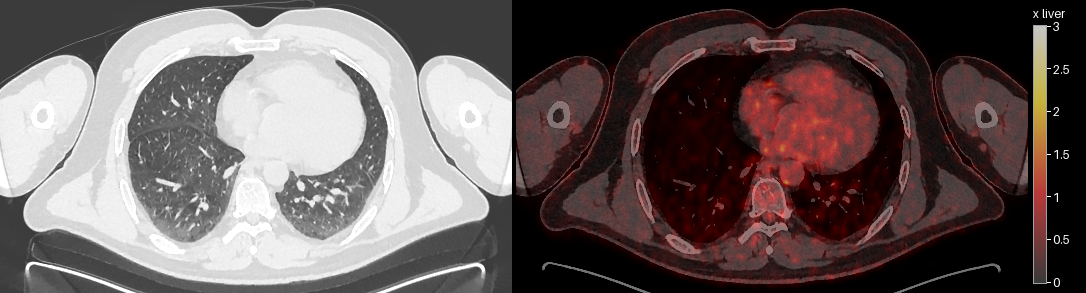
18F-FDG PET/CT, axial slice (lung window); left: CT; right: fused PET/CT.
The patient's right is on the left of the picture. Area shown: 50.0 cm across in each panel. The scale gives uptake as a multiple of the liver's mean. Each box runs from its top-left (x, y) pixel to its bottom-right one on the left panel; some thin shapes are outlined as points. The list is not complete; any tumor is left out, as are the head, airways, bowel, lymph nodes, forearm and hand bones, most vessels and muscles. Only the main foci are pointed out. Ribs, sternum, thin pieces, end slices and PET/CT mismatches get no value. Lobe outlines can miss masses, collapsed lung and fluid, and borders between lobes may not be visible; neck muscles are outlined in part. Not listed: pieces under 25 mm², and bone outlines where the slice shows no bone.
Thoracic level.
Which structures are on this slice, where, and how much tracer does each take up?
The left lower lobe is at (276, 165) to (377, 239). The right lower lobe is at (127, 124) to (243, 242). Right middle lobe: (127, 55) to (252, 138). Left upper lobe, (341, 62) to (387, 179), mean uptake 0.1 times the liver's. Myocardium, outline (334, 91) (350, 92) (359, 99) (364, 109) (364, 128) (348, 158) (334, 167) (314, 168) (306, 164) (304, 157) (323, 160) (336, 154) (351, 136) (354, 111) (344, 101) (334, 102) (308, 118) (295, 113) (292, 108), mean uptake 0.5 times the liver's. Left atrium (246, 132) to (303, 159): mean uptake 0.8 times the liver's. The right atrium is at (221, 82) to (262, 136), mean uptake 0.8 times the liver's. The left ventricle is at (283, 102) to (353, 159), mean uptake 0.7 times the liver's. The right ventricle is at (260, 63) to (337, 107), mean uptake 0.7 times the liver's. The aorta is at (264, 161) to (287, 186) and (264, 107) to (278, 123), mean uptake 0.8 times the liver's. Left deep back muscles (258, 234) to (300, 259): mean uptake 0.3 times the liver's. Right deep back muscles, (209, 234) to (248, 259), mean uptake 0.4 times the liver's. Left humerus (459, 101) to (483, 127): mean uptake 0.1 times the liver's. Right humerus (30, 101) to (52, 129): mean uptake 0.1 times the liver's. Sternum: (236, 38) to (278, 51). The vertebrae (parts of two levels) are at (235, 177) to (272, 216) and (233, 223) to (271, 238) and (250, 247) to (255, 253), mean uptake 0.7 times the liver's. Right ribs at outline (177, 51) (181, 56) (158, 70) (153, 75) (153, 78) (137, 93) (138, 85) (147, 75) (166, 57) and (115, 119) to (123, 156) and (120, 180) to (137, 222) and (151, 236) to (184, 253). Left ribs: (332, 51) to (367, 76) and (385, 106) to (393, 136) and (383, 162) to (393, 193) and outline (374, 206) (376, 206) (376, 211) (370, 222) (350, 241) (341, 244) (343, 240) (351, 235) (352, 229) (365, 216) (366, 212).